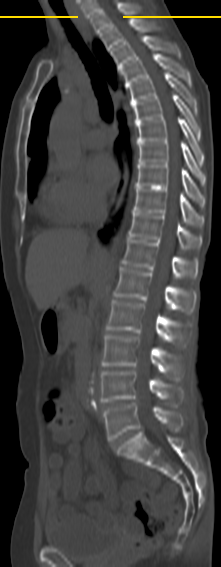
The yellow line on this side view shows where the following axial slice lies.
Level: T1.
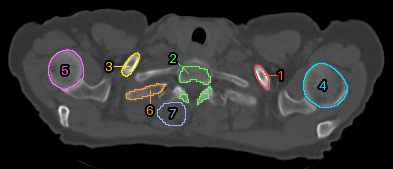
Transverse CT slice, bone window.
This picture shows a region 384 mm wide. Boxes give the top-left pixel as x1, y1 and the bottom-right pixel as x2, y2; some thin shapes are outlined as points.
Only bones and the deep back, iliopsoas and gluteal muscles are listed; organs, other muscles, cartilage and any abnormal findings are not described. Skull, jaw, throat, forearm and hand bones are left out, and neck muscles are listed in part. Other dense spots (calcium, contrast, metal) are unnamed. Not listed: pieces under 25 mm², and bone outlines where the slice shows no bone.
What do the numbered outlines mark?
1: left clavicle
2: T1 vertebra
3: right clavicle
4: left humerus
5: right humerus
6: right 2nd rib
7: right deep back muscles
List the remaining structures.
Part of C7: x1=185 y1=57 x2=208 y2=67
Part of T2: x1=159 y1=86 x2=184 y2=101 and x1=203 y1=88 x2=225 y2=105
Left 1st rib: x1=212 y1=70 x2=248 y2=87
Left 2nd rib: x1=224 y1=90 x2=256 y2=104
Right 1st rib: x1=136 y1=67 x2=178 y2=81
Left scapula: x1=278 y1=90 x2=318 y2=115 and x1=316 y1=120 x2=337 y2=138
Right scapula: x1=64 y1=79 x2=109 y2=101 and x1=57 y1=105 x2=69 y2=126
Left deep back muscles: x1=196 y1=103 x2=224 y2=130